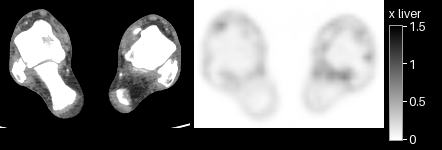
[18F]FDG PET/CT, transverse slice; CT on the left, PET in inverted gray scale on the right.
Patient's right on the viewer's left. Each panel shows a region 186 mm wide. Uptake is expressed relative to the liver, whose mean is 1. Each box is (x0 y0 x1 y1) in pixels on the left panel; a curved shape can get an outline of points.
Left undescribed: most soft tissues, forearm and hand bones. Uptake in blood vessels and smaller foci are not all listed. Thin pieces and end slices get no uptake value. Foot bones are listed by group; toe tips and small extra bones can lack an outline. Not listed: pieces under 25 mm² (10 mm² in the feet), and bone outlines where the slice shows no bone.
The slice passes through the ankles or feet.
| Structure | Location | Uptake |
|---|---|---|
| left fibula | (155 59 177 85) | mean uptake 0.1 times the liver's |
| right fibula | (13 58 28 81) | mean uptake 0.1 times the liver's |
| left tibia | (132 28 141 36) | - |
| left tarsal bones | (126 25 175 74) and (116 90 128 105) | mean uptake 0.1 times the liver's |
| right tarsal bones | (15 20 75 110) | mean uptake 0.1 times the liver's |